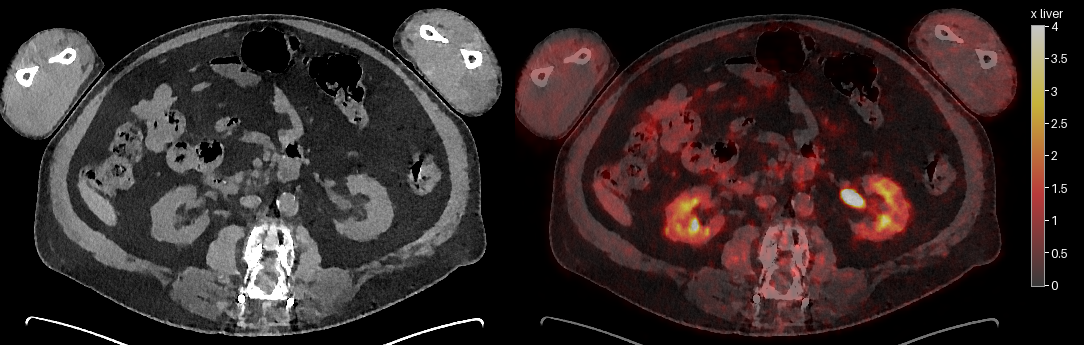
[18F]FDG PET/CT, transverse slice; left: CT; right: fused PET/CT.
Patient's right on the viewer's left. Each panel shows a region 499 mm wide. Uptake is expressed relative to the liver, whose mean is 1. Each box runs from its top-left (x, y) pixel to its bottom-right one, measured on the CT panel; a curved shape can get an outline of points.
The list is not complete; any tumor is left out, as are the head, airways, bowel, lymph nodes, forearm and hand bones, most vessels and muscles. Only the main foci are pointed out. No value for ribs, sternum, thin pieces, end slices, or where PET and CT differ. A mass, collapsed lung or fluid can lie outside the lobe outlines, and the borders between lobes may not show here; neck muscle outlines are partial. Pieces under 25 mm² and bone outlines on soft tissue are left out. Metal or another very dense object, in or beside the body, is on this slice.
Abdomen.
Left kidney, (335, 176) to (393, 239), mean uptake 1.8 times the liver's. Right kidney, (150, 186) to (208, 242), mean uptake 1.8 times the liver's. The liver is at (78, 182) to (112, 222), mean uptake on this slice 0.8 times the whole liver's mean. Pancreas: (250, 171) to (261, 178) and (233, 173) to (241, 181). Aorta, (276, 192) to (298, 215), mean uptake 0.7 times the liver's. Inferior vena cava: (239, 196) to (261, 207). Left deep back muscles (298, 277) to (347, 317) and (272, 315) to (280, 319): mean uptake 0.3 times the liver's. Right deep back muscles, (178, 283) to (257, 320), mean uptake 0.3 times the liver's. Left psoas (295, 229) to (319, 277): mean uptake 0.6 times the liver's. Right psoas (209, 226) to (239, 277): mean uptake 0.7 times the liver's. Vertebrae (parts of two levels) (244, 226) to (294, 273) and (247, 269) to (257, 290) and (276, 277) to (286, 291) and (252, 288) to (258, 294) and (269, 288) to (280, 297): mean uptake 0.7 times the liver's.
On PET there is increased uptake at (325, 188) to (349, 207), (359, 179) to (381, 205) and (362, 214) to (381, 230), in or next to the left kidney (highest among them: peak above 4 times the liver's mean, the top of the scale). On PET there is increased uptake at (160, 224) to (169, 233), (163, 198) to (183, 216) and (172, 217) to (185, 236), in or next to the right kidney (brightest of these: peak above 4 times the liver's mean, the top of the scale).